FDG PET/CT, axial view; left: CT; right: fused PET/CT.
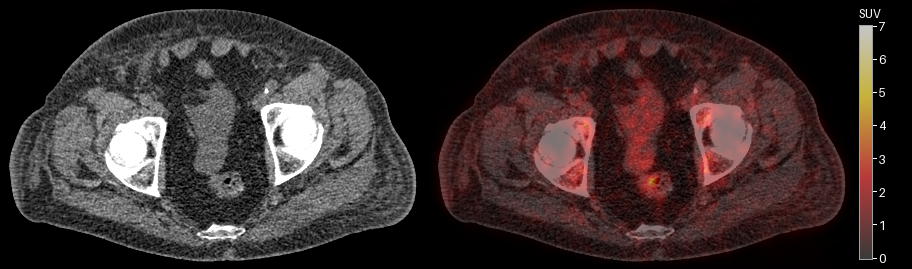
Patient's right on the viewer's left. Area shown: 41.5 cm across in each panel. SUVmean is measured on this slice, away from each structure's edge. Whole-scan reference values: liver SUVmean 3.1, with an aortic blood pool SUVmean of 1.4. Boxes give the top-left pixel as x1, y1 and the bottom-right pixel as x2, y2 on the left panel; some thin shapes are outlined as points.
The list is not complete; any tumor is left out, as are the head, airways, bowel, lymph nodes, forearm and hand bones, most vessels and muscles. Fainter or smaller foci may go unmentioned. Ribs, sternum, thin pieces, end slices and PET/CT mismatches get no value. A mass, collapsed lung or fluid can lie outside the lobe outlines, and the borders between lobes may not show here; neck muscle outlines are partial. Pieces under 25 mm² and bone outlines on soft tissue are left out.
The slice passes through the pelvis.
Left external iliac or femoral artery at x1=265 y1=79 x2=278 y2=93. Right external iliac or femoral artery at x1=139 y1=94 x2=152 y2=104. The left external iliac or femoral vein is at x1=253 y1=91 x2=267 y2=108. Right external iliac or femoral vein: x1=150 y1=100 x2=164 y2=113. Left gluteus maximus, outline 365,162 372,166 372,181 361,195 285,235 267,239 256,239 251,235 254,225 286,200 325,177 352,170, SUVmean 0.6. The right gluteus maximus is at outline 62,190 122,197 181,223 193,234 195,241 192,244 171,241 115,219 77,209 60,198, SUVmean 0.5. The left gluteus medius is at x1=336 y1=100 x2=369 y2=165, SUVmean 0.6. Right gluteus medius, x1=48 y1=128 x2=87 y2=185, SUVmean 0.5. Left gluteus minimus, x1=323 y1=99 x2=344 y2=158, SUVmean 0.7. Right gluteus minimus x1=82 y1=142 x2=110 y2=179: SUVmean 0.4. Left iliopsoas, x1=276 y1=71 x2=324 y2=102, SUVmean 0.7. The right iliopsoas is at x1=96 y1=93 x2=142 y2=119, SUVmean 0.8. Left ilium and acetabulum x1=260 y1=102 x2=322 y2=185: SUVmean 1.4. Right ilium and acetabulum x1=109 y1=117 x2=165 y2=196: SUVmean 1.5. Coccyx or lowest sacrum, x1=203 y1=225 x2=241 y2=238, SUVmean 0.4. Left femur x1=280 y1=116 x2=316 y2=149: SUVmean 0.6. Right femur x1=107 y1=132 x2=147 y2=166: SUVmean 0.6.